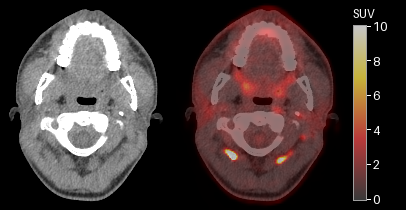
FDG PET/CT, axial slice; left: CT; right: fused PET/CT.
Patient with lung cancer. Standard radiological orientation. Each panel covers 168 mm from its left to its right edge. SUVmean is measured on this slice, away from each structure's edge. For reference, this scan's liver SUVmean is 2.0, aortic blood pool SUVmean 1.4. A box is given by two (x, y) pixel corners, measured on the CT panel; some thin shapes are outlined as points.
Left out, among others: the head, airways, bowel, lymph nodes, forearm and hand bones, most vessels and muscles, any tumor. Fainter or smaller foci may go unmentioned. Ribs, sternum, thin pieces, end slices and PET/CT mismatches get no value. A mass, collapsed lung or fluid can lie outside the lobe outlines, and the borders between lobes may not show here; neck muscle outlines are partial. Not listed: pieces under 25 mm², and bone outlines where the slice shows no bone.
Level of the upper cervical spine.
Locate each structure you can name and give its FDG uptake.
[{"structure": "cervical vertebrae (parts of two levels)", "location": "(73, 111)-(98, 125) and outline (64, 113) (73, 117) (65, 136) (74, 148) (91, 148) (101, 138) (104, 142) (87, 155) (72, 153) (53, 132) (41, 127) (42, 120) (50, 118) (53, 120) (50, 126) (56, 130) (56, 119) and (95, 115)-(107, 132)", "uptake": "mean SUV 1.1"}]
There is a focus of increased uptake at the level of the upper neck, right of the midline, beside the spine (peak above the display maximum of SUV 10), at (47, 148)-(62, 160). A focus of increased uptake lies at the level of the upper neck, left of the midline, behind the spine, at (99, 150)-(116, 164); peak above the display maximum of SUV 10. There is a focus of increased uptake at the level of the upper neck, right of the midline, in front of the spine (SUV up to 4.8 here), at (59, 71)-(80, 94). There is a focus of increased uptake at the level of the upper neck, left of the midline, in front of the spine (SUV up to 4.0 here), at (96, 75)-(117, 97). There is a focus of increased uptake at the level of the upper neck, left of the midline, next to the spine (SUV up to 3.6 here), at (98, 107)-(105, 112). Focal uptake at the level of the upper neck, over 4 cm in front of the spine, near the midline, at (85, 30)-(96, 38): SUV up to 3.2 here.